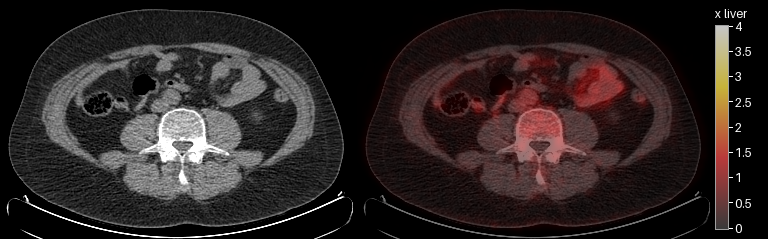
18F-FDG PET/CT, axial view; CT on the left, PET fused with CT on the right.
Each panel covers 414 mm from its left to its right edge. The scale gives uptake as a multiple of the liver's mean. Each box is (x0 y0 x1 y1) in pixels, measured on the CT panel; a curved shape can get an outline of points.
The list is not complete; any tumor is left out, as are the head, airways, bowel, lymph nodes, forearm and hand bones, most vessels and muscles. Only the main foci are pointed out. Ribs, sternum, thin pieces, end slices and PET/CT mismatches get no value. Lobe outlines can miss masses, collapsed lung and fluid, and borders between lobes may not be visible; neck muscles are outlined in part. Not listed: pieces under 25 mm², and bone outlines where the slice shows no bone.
The slice passes through the abdomen.
The right common iliac artery is at (165 92 171 97). Inferior vena cava: (152 100 167 110). Left deep back muscles (189 158 238 198): mean uptake 0.3 times the liver's. Right deep back muscles (125 159 177 197): mean uptake 0.2 times the liver's. The left psoas is at (205 110 238 148), mean uptake 0.3 times the liver's. The right psoas is at (123 115 155 148), mean uptake 0.3 times the liver's. Vertebrae (parts of two levels) (141 108 227 162) and (166 152 175 159) and (189 154 196 161) and (181 156 184 162) and (179 173 186 183): mean uptake 0.9 times the liver's.